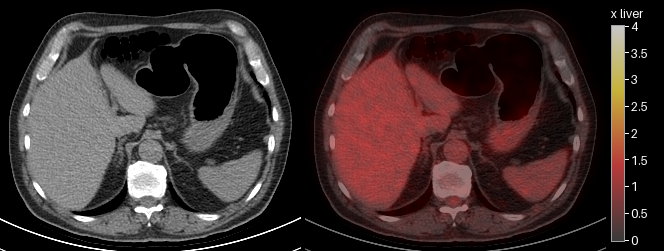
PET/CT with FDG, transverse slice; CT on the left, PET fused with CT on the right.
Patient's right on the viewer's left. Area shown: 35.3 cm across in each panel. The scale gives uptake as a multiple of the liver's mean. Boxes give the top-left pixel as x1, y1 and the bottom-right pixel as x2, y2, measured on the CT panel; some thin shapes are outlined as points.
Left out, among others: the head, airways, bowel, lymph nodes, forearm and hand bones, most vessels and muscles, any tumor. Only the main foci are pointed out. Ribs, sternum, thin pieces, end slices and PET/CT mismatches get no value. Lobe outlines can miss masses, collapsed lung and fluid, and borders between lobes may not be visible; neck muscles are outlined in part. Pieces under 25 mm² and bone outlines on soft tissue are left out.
Level of the lung bases and upper abdomen.
| Structure | Location | Uptake |
|---|---|---|
| left adrenal gland | x1=174 y1=154 x2=188 y2=165 | - |
| right adrenal gland | x1=117 y1=138 x2=125 y2=164 | - |
| liver | x1=28 y1=52 x2=154 y2=210 | mean uptake on this slice 1.0 times the whole liver's mean |
| left lower lobe | x1=171 y1=186 x2=189 y2=208 | - |
| right lower lobe | outline 125,186 124,197 111,210 100,212 99,214 82,214 82,212 92,211 111,202 121,193 | - |
| spleen | x1=198 y1=149 x2=261 y2=201 | mean uptake 0.7 times the liver's |
| stomach | x1=134 y1=33 x2=238 y2=151 | mean uptake 0.3 times the liver's |
| aorta | x1=139 y1=139 x2=162 y2=162 | mean uptake 0.8 times the liver's |
| inferior vena cava | x1=114 y1=125 x2=131 y2=135 | - |
| portal and splenic vein | x1=112 y1=101 x2=117 y2=111 | - |
| left deep back muscles | x1=153 y1=211 x2=200 y2=231 | mean uptake 0.3 times the liver's |
| right deep back muscles | x1=99 y1=211 x2=144 y2=231 | mean uptake 0.3 times the liver's |
| vertebra | x1=128 y1=164 x2=165 y2=197 and x1=135 y1=205 x2=162 y2=217 | - |
| right ribs | x1=24 y1=104 x2=28 y2=115 and x1=25 y1=135 x2=29 y2=148 and x1=33 y1=182 x2=44 y2=197 and x1=73 y1=216 x2=92 y2=221 | - |
| left ribs | x1=273 y1=108 x2=277 y2=120 and x1=269 y1=136 x2=273 y2=150 and x1=247 y1=183 x2=260 y2=199 and x1=198 y1=215 x2=218 y2=220 | - |